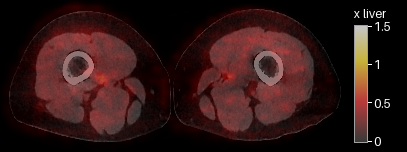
PET/CT with FDG, transverse slice; PET fused with CT.
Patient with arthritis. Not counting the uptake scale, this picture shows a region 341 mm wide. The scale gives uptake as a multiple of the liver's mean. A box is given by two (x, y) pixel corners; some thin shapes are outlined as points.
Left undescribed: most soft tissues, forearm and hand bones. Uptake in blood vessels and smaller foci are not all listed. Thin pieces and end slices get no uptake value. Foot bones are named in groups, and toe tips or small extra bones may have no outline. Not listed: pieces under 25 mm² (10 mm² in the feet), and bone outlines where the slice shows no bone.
Thighs.
Anatomy and uptake:
Left femur: (254, 48)-(283, 84); about 0.1 x liver
Right femur: (62, 50)-(93, 84); about 0.1 x liver